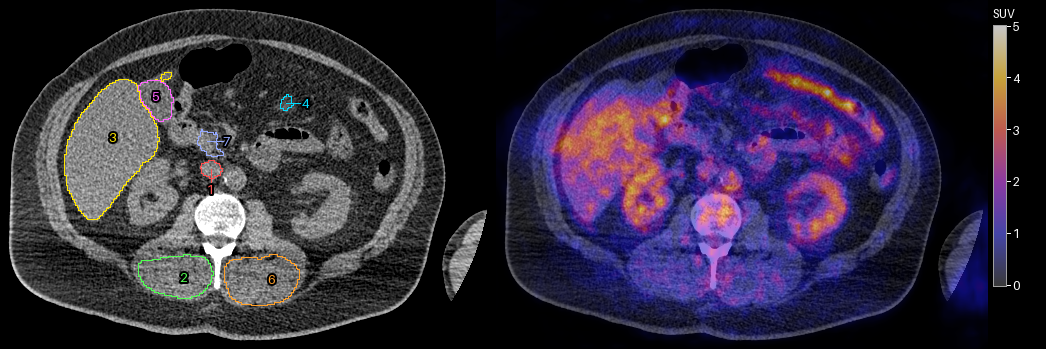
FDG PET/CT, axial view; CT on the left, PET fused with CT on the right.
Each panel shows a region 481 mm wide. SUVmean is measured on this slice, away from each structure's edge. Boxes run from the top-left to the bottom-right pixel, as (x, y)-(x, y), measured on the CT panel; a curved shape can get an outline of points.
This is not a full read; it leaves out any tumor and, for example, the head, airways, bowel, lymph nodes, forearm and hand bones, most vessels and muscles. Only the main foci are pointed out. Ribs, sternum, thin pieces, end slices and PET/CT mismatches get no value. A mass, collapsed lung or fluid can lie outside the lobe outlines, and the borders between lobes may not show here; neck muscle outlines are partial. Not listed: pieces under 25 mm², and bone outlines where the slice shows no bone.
The slice passes through the abdomen.
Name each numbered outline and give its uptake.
1: inferior vena cava, SUVmean 1.9, below the liver
2: right deep back muscles, SUVmean 1.1
3: liver, SUVmean 2.4
4: stomach
5: gallbladder, SUVmean 1.7, below the liver
6: left deep back muscles, SUVmean 1.2
7: pancreas, SUVmean 1.3, below the liver
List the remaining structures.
Left kidney: (292, 172)-(350, 238); SUVmean 2.5, similar to the liver
Right kidney: (126, 157)-(177, 224); SUVmean 2.9, above the liver
Aorta: (224, 168)-(247, 188); SUVmean 2.4, similar to the liver
Left psoas: (248, 200)-(270, 245); SUVmean 0.7
Right psoas: (169, 199)-(193, 242); SUVmean 0.8
Vertebra: (195, 194)-(245, 236) and outline (206, 243) (217, 249) (225, 248) (233, 243) (230, 255) (224, 255) (220, 259) (219, 287) (214, 285) (215, 262) (214, 257) (204, 250); SUVmean 2.4
There is increased uptake outside the named organs at (327, 89)-(334, 96) (peak above SUV 5, the top of the scale).